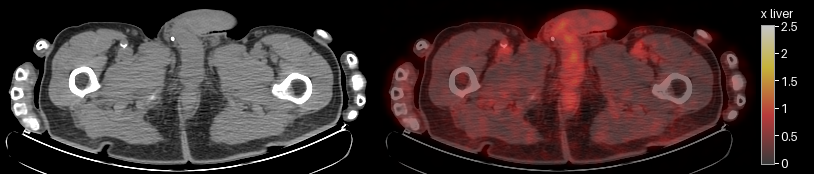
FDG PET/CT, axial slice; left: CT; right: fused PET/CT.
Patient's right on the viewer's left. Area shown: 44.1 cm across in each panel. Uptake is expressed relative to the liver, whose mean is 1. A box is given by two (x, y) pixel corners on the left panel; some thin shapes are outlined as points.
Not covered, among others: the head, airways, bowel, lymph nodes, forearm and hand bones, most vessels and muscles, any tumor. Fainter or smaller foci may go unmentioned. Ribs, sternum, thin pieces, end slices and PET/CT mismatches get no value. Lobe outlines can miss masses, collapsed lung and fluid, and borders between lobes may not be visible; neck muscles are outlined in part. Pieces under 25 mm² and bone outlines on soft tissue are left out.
Upper thighs.
| Structure | Location | Uptake |
|---|---|---|
| left gluteus maximus | (212, 111)-(293, 143) | mean uptake 0.3 times the liver's |
| right gluteus maximus | (75, 106)-(158, 142) | mean uptake 0.3 times the liver's |
| left femur | (272, 73)-(312, 104) | mean uptake 0.2 times the liver's |
| right femur | (69, 66)-(99, 97) | mean uptake 0.3 times the liver's |